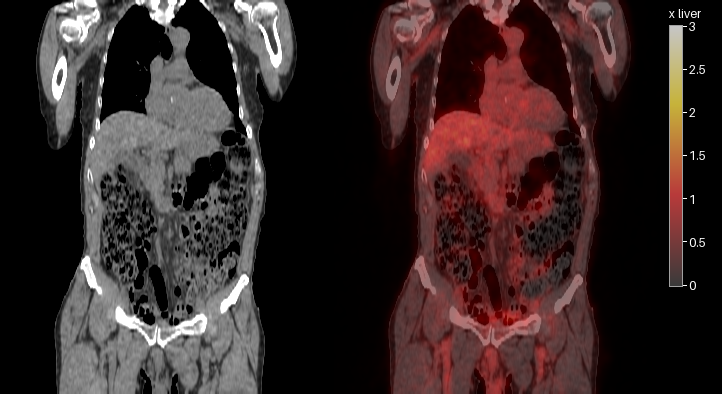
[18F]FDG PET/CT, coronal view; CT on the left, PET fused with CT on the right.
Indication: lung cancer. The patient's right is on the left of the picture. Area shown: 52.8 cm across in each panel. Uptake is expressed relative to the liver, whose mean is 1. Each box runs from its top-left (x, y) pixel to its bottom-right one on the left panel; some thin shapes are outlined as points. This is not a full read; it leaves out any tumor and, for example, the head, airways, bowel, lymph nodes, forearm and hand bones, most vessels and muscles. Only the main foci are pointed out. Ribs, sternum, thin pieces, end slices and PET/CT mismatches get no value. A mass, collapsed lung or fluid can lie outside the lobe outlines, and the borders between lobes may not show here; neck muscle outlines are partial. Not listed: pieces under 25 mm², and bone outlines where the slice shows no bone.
The plane lies in the middle of the trunk.
Outlined structures:
Urinary bladder: (155, 322) to (165, 327)
Gallbladder: (114, 150) to (138, 168); mean uptake 0.4 times the liver's
Liver: outline (120, 109) (128, 109) (129, 113) (143, 113) (144, 116) (154, 119) (155, 122) (160, 122) (161, 125) (164, 125) (165, 128) (171, 128) (172, 131) (193, 131) (194, 134) (197, 134) (197, 137) (192, 137) (190, 143) (171, 146) (170, 149) (153, 149) (149, 143) (141, 143) (140, 146) (133, 146) (132, 149) (121, 149) (120, 152) (115, 153) (113, 171) (111, 168) (110, 171) (103, 172) (99, 181) (99, 190) (97, 190) (91, 168) (95, 141) (103, 119) (107, 119) (112, 113) (119, 113); mean uptake on this slice 1.0 times the whole liver's mean
Left lower lobe: (236, 125) to (241, 130)
Right middle lobe: (100, 81) to (148, 118); mean uptake 0.3 times the liver's
Left upper lobe: outline (188, 0) (197, 0) (207, 9) (207, 12) (217, 22) (225, 38) (226, 46) (231, 56) (231, 68) (234, 72) (238, 118) (244, 130) (236, 124) (235, 113) (229, 108) (221, 91) (216, 90) (215, 87) (210, 87) (210, 84) (205, 83) (204, 80) (199, 80) (189, 65) (186, 47) (191, 40) (191, 31) (184, 27) (183, 24) (172, 24) (172, 19) (176, 18) (180, 9); mean uptake 0.2 times the liver's
Right upper lobe: (104, 6) to (163, 83); mean uptake 0.2 times the liver's
Pancreas: (144, 163) to (164, 193) and (175, 156) to (190, 171); mean uptake 0.6 times the liver's
Stomach: (185, 134) to (218, 158); mean uptake 0.6 times the liver's
Myocardium: outline (195, 88) (213, 88) (214, 91) (218, 91) (220, 94) (230, 113) (229, 124) (223, 130) (203, 130) (202, 127) (196, 127) (187, 118) (184, 106) (186, 109) (192, 109) (198, 121) (202, 125) (206, 125) (207, 128) (218, 128) (219, 125) (224, 124) (226, 118) (223, 106) (213, 93) (210, 93) (209, 90) (199, 90) (198, 93) (191, 93)
Right atrium: (144, 88) to (174, 121); mean uptake 0.8 times the liver's
Left ventricle: (183, 91) to (225, 127); mean uptake 0.6 times the liver's
Right ventricle: (168, 109) to (195, 127); mean uptake 0.8 times the liver's
Aorta: (172, 28) to (188, 46) and (164, 84) to (181, 96); mean uptake 0.7 times the liver's
Left external iliac artery: (199, 297) to (204, 305)
Right iliac artery: (121, 288) to (124, 296)
Left external iliac or femoral vein: (195, 303) to (200, 312)
Right external iliac or femoral vein: (123, 297) to (127, 309)
Portal and splenic vein: (150, 156) to (163, 165) and (144, 144) to (147, 146)
Pulmonary artery: (164, 59) to (187, 77); mean uptake 0.7 times the liver's
Left gluteus minimus: (235, 291) to (246, 318)
Right gluteus minimus: (80, 275) to (86, 299)
Left iliopsoas: outline (232, 281) (235, 281) (234, 290) (230, 296) (226, 296) (220, 303) (218, 324) (217, 327) (213, 327) (203, 312) (203, 303) (208, 297) (212, 297) (213, 294) (221, 291) (222, 288) (228, 288) and (213, 325) to (230, 355); mean uptake 0.3 times the liver's
Right iliopsoas: (95, 269) to (121, 309) and (89, 322) to (108, 343); mean uptake 0.3 times the liver's
Left acetabulum and pubic bone: (158, 313) to (206, 346); mean uptake 0.6 times the liver's
Left ilium: outline (241, 275) (246, 275) (248, 278) (247, 284) (241, 288) (235, 302) (230, 302) (224, 312) (221, 312) (221, 303) (231, 296) (237, 287)
Right acetabulum and pubic bone: outline (117, 306) (125, 316) (135, 316) (142, 325) (151, 325) (152, 328) (155, 328) (154, 343) (148, 343) (144, 335) (136, 327) (120, 324) (115, 315); mean uptake 0.6 times the liver's
Right ilium: outline (85, 256) (88, 256) (89, 265) (100, 293) (98, 293) (95, 287) (89, 287) (84, 269) (81, 268) (81, 263) (85, 259)
Right clavicle: (74, 0) to (95, 8)
Left humerus: (251, 0) to (281, 68); mean uptake 0.2 times the liver's
Right humerus: (52, 56) to (66, 99) and (60, 19) to (80, 40); mean uptake 0.3 times the liver's
Left scapula: (235, 0) to (252, 18); mean uptake 0.4 times the liver's
Right scapula: (76, 9) to (99, 40) and (56, 3) to (72, 12); mean uptake 0.5 times the liver's
Vertebrae (parts of two levels): (144, 0) to (176, 18) and (156, 19) to (168, 24)
Right ribs: (136, 0) to (143, 5) and (150, 13) to (153, 18) and (109, 31) to (113, 40) and (104, 53) to (106, 62) and (100, 78) to (103, 87) and (98, 97) to (101, 105) and (95, 119) to (99, 130) and (90, 138) to (94, 149) and (88, 169) to (91, 180)
Left ribs: (200, 0) to (204, 5) and (179, 0) to (185, 5) and (219, 22) to (224, 30) and (228, 44) to (231, 52) and (232, 63) to (235, 71) and (236, 84) to (239, 96) and (239, 106) to (242, 118) and (246, 125) to (251, 137) and (256, 159) to (259, 168)